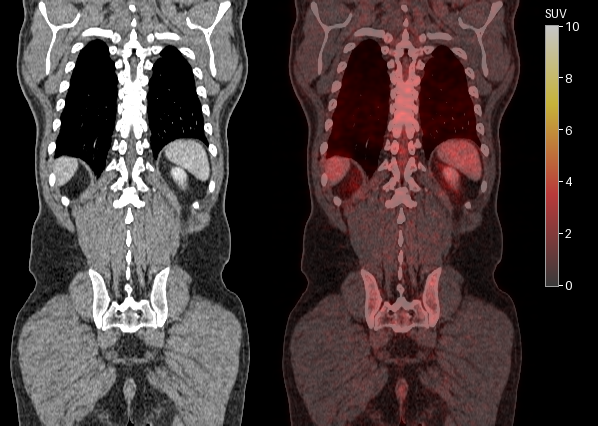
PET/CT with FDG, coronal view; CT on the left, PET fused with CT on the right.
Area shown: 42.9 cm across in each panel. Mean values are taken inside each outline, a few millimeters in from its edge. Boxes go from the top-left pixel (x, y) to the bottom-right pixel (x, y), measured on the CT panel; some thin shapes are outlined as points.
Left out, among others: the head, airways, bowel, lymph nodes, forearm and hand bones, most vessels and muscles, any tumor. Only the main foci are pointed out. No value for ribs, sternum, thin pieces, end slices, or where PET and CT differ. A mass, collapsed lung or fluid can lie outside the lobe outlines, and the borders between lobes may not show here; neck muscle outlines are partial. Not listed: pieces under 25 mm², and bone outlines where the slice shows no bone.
The plane lies in the back part of the trunk.
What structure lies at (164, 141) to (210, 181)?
Spleen, mean SUV 2.5.
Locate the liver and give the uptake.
At (53, 156) to (77, 185); mean SUV 2.5.
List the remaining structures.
Upper lobe of the right lung: (70, 39) to (114, 82); mean SUV 0.8
Lower lobe of the right lung: (56, 71) to (116, 174); mean SUV 1.1
Left ribs: (156, 34) to (177, 38) and (151, 45) to (160, 53) and (181, 49) to (193, 59) and (144, 60) to (151, 68) and (194, 68) to (201, 78) and (142, 75) to (147, 85) and (197, 86) to (205, 97) and (142, 90) to (145, 100) and (202, 105) to (208, 115) and (142, 105) to (145, 113) and (142, 120) to (146, 130) and (205, 124) to (211, 132) and (143, 139) to (147, 147) and (209, 145) to (215, 155) and (145, 163) to (152, 170) and (209, 182) to (213, 190) and (194, 203) to (197, 207)
Vertebrae (parts of 17 levels): (129, 6) to (134, 10) and (131, 19) to (135, 25) and (129, 30) to (135, 38) and (112, 34) to (119, 42) and (147, 34) to (152, 42) and (124, 39) to (142, 50) and (117, 49) to (130, 57) and (136, 49) to (150, 59) and (123, 60) to (128, 78) and (136, 62) to (142, 80) and (122, 79) to (142, 93) and (121, 96) to (142, 108) and (120, 111) to (142, 125) and (120, 126) to (128, 136) and (133, 126) to (142, 138) and (119, 141) to (125, 153) and (136, 141) to (142, 153) and (117, 158) to (127, 183) and (132, 158) to (144, 181) and (110, 178) to (121, 190) and (137, 178) to (147, 190) and (118, 188) to (139, 205) and (112, 201) to (117, 207) and (140, 201) to (144, 205) and (125, 208) to (132, 222) and (126, 231) to (130, 245) and (127, 251) to (130, 264) and (126, 266) to (128, 279); mean SUV 2.3
Left scapula: outline (224, 0) (229, 2) (229, 7) (225, 9) (221, 18) (214, 24) (208, 38) (215, 71) (212, 74) (209, 47) (205, 34) (197, 25) (196, 27) (189, 27) (187, 19) (192, 24) (199, 24) (201, 28) (211, 26) (217, 16) (220, 4); mean SUV 1.1
Right paraspinal muscles: (78, 195) to (125, 297) and (108, 4) to (130, 42); mean SUV 0.8
Lower lobe of the left lung: (147, 60) to (207, 157); mean SUV 1.2
Upper lobe of the left lung: (159, 45) to (189, 68)
Right iliac bone: (88, 268) to (109, 327); mean SUV 1.9
Right gluteus medius: (70, 270) to (91, 309); mean SUV 0.7
Right ribs: (82, 28) to (111, 37) and (71, 43) to (81, 52) and (109, 45) to (116, 53) and (115, 60) to (122, 68) and (65, 62) to (73, 72) and (118, 73) to (123, 83) and (59, 81) to (67, 93) and (118, 90) to (122, 98) and (56, 99) to (62, 110) and (118, 105) to (120, 113) and (53, 120) to (59, 130) and (116, 120) to (120, 130) and (112, 141) to (117, 149) and (48, 143) to (55, 153) and (107, 161) to (115, 170) and (49, 175) to (53, 185) and (61, 197) to (67, 205)
Left iliac bone: (150, 266) to (168, 326); mean SUV 2.0
Left kidney: (170, 167) to (186, 189)
Left gluteus maximus: (162, 298) to (238, 425); mean SUV 0.6
Right gluteus maximus: (23, 295) to (111, 425); mean SUV 0.6
Right scapula: outline (40, 2) (44, 4) (48, 22) (54, 26) (72, 23) (78, 15) (73, 25) (63, 25) (58, 28) (48, 54) (49, 65) (47, 72) (46, 56) (53, 34) (40, 12)
Left paraspinal muscles: (132, 191) to (175, 292) and (136, 0) to (157, 42); mean SUV 0.9
Left gluteus medius: (167, 266) to (191, 312); mean SUV 0.5
Sacrum: (103, 283) to (156, 331); mean SUV 1.6